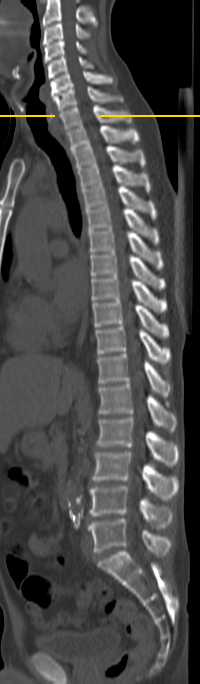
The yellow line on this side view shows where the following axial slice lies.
The line crosses the T1 vertebral body.
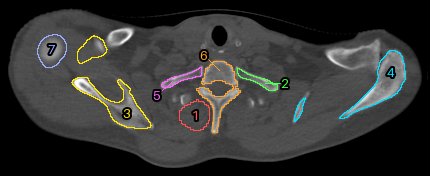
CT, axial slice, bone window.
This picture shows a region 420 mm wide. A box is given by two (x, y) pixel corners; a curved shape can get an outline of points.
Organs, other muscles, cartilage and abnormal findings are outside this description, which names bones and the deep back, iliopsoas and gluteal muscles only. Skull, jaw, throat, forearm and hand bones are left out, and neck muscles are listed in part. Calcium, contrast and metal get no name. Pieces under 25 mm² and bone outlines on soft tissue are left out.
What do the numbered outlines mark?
1: right deep back muscles
2: left 1st rib
3: right scapula
4: left scapula
5: right 1st rib
6: T1 vertebra
7: right humerus
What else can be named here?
Part of T2: (181, 95)-(189, 104) and (249, 99)-(254, 106)
Left clavicle: (325, 41)-(379, 70)
Right clavicle: (104, 27)-(133, 48)
Left deep back muscles: (224, 101)-(255, 132)